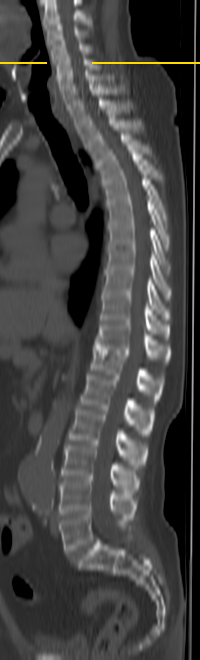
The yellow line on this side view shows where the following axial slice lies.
The slice is at C5.
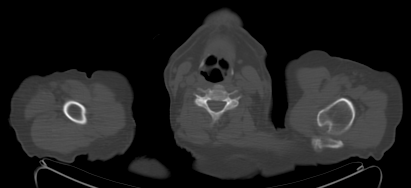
Axial CT, bone window.
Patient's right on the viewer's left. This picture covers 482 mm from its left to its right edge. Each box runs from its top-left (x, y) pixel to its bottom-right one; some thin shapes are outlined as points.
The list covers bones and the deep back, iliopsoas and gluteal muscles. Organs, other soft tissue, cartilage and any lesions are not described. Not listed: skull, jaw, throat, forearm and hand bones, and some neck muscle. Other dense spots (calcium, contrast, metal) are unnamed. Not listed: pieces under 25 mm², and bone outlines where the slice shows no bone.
C5 vertebra at outline (198, 88) (221, 89) (227, 93) (237, 91) (228, 96) (230, 99) (240, 97) (235, 107) (225, 110) (211, 125) (210, 113) (194, 101) (194, 94) (201, 97) (205, 95). Left clavicle: (313, 138) to (318, 147). The left humerus is at (317, 98) to (354, 135). Right humerus at (63, 100) to (86, 124). The left scapula is at (319, 133) to (342, 147).